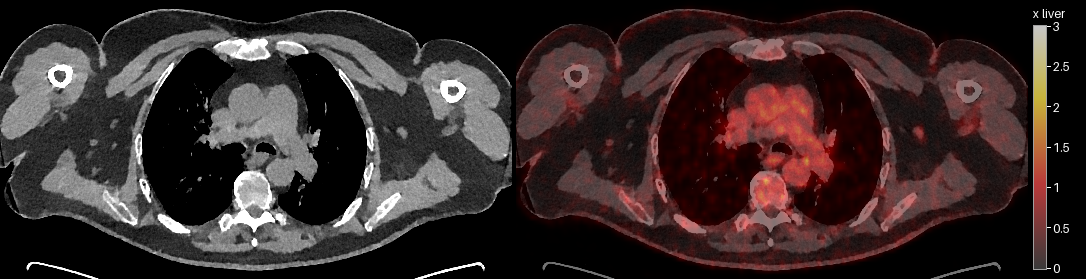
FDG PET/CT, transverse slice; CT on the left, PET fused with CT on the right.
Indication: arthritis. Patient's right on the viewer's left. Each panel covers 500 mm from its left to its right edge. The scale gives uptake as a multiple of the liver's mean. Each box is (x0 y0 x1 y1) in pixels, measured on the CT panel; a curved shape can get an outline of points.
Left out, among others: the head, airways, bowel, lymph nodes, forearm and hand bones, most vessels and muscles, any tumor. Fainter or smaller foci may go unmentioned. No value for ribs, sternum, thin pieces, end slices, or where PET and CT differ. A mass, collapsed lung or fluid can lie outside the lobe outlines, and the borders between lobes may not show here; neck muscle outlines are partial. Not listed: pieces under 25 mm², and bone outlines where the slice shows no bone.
Chest.
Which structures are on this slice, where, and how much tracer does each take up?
[{"structure": "left lower lobe", "location": "(279 172 360 224)", "uptake": "mean uptake 0.2 times the liver's"}, {"structure": "right lower lobe", "location": "(147 153 243 224)", "uptake": "mean uptake 0.2 times the liver's"}, {"structure": "left upper lobe", "location": "(288 52 366 180)", "uptake": "mean uptake 0.2 times the liver's"}, {"structure": "right upper lobe", "location": "(143 47 232 172)", "uptake": "mean uptake 0.2 times the liver's"}, {"structure": "aorta", "location": "(229 84 263 120) and (267 159 294 186)", "uptake": "mean uptake 1.0 times the liver's"}, {"structure": "pulmonary artery", "location": "outline 277,85 287,88 293,96 294,130 314,161 310,173 300,172 294,166 271,133 245,140 226,141 221,138 228,131 256,122 268,106 269,91", "uptake": "mean uptake 1.0 times the liver's"}, {"structure": "left deep back muscles", "location": "(260 225 296 246)", "uptake": "mean uptake 0.3 times the liver's"}, {"structure": "right deep back muscles", "location": "(212 225 250 244)", "uptake": "mean uptake 0.3 times the liver's"}, {"structure": "left humerus", "location": "(441 80 466 102)", "uptake": "mean uptake 0.2 times the liver's"}, {"structure": "right humerus", "location": "(47 64 72 86)", "uptake": "mean uptake 0.3 times the liver's"}, {"structure": "left scapula", "location": "outline 394,193 400,193 398,200 372,228 367,229 365,224"}, {"structure": "right scapula", "location": "outline 106,192 115,201 126,207 134,216 135,223 123,220 113,211 104,198"}, {"structure": "sternum", "location": "(231 40 269 60)"}, {"structure": "vertebrae (parts of two levels)", "location": "(235 173 271 209) and (233 212 274 232) and (279 218 284 223) and (221 219 231 229) and (252 239 257 246)", "uptake": "mean uptake 1.0 times the liver's"}, {"structure": "right ribs", "location": "(149 62 174 100) and (135 134 142 163) and (140 179 150 201) and (158 214 188 232)"}, {"structure": "left ribs", "location": "(338 68 357 100) and (366 128 373 149) and (365 162 373 186) and (335 198 360 226)"}]